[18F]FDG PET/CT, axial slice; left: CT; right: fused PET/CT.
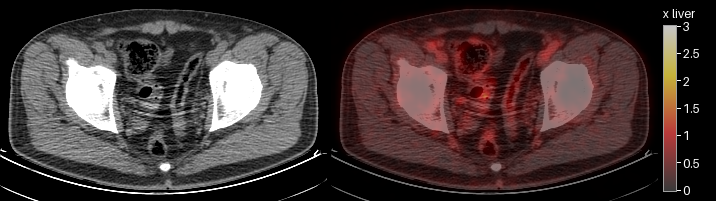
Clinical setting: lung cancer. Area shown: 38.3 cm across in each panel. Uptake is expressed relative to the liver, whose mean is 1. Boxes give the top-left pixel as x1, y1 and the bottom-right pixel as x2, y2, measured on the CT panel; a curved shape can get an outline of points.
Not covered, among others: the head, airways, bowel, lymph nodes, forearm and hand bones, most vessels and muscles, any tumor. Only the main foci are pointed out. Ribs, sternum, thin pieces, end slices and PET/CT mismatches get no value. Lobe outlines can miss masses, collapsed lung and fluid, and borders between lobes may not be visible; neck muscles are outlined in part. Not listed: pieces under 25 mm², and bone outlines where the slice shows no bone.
Pelvis.
On this slice:
- Left external iliac or femoral artery: x1=216 y1=41 x2=227 y2=53
- Right external iliac or femoral artery: x1=95 y1=44 x2=104 y2=52
- Left external iliac or femoral vein: x1=206 y1=50 x2=218 y2=65
- Right external iliac or femoral vein: x1=105 y1=51 x2=115 y2=63
- Left gluteus maximus: x1=183 y1=114 x2=298 y2=172; mean uptake 0.2 times the liver's
- Right gluteus maximus: outline 29,109 46,121 75,129 113,146 138,162 144,171 140,174 128,173 38,147 29,132; mean uptake 0.3 times the liver's
- Left gluteus medius: x1=266 y1=58 x2=303 y2=121; mean uptake 0.3 times the liver's
- Right gluteus medius: x1=21 y1=59 x2=57 y2=121; mean uptake 0.3 times the liver's
- Left gluteus minimus: x1=256 y1=56 x2=280 y2=113; mean uptake 0.3 times the liver's
- Right gluteus minimus: outline 47,59 54,64 56,78 75,117 61,108 47,84 44,76; mean uptake 0.3 times the liver's
- Left iliopsoas: x1=223 y1=37 x2=268 y2=62; mean uptake 0.3 times the liver's
- Right iliopsoas: x1=59 y1=39 x2=105 y2=66; mean uptake 0.4 times the liver's
- Left ilium and acetabulum: x1=210 y1=61 x2=261 y2=130; mean uptake 0.3 times the liver's
- Right ilium and acetabulum: x1=66 y1=61 x2=116 y2=132; mean uptake 0.4 times the liver's
- Coccyx or lowest sacrum: x1=160 y1=163 x2=169 y2=170
- Left femur: x1=228 y1=76 x2=250 y2=100
- Right femur: x1=79 y1=83 x2=96 y2=104